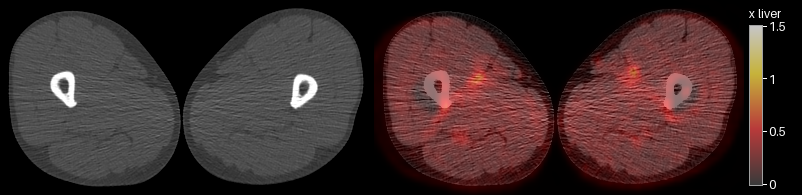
FDG PET/CT, axial view (bone window); left: CT; right: fused PET/CT.
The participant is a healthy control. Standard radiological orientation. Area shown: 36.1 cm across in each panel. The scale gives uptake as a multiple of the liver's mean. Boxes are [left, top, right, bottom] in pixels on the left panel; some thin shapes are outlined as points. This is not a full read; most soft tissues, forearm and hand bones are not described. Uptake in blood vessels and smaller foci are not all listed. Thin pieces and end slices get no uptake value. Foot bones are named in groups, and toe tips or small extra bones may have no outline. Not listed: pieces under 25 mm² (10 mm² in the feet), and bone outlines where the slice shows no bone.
Thigh level.
Left femur [289, 72, 317, 109]: mean uptake 0.2 times the liver's. The right femur is at [49, 70, 76, 108], mean uptake 0.3 times the liver's.